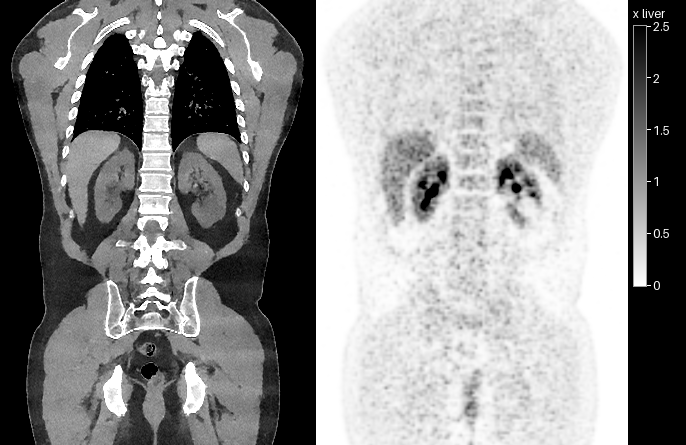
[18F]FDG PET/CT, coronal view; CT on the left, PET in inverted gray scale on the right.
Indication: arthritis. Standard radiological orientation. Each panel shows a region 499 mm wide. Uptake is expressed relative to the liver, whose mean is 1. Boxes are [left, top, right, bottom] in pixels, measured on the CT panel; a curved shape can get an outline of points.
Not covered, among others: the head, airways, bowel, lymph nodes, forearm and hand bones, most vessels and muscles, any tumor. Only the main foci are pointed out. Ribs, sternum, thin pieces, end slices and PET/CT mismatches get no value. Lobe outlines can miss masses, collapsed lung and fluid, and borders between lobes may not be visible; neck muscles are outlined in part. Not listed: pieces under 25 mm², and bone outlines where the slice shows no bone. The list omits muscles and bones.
The plane lies in the back part of the trunk.
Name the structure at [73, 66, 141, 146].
Right lower lobe, mean uptake 0.3 times the liver's.
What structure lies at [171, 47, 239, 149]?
Left lower lobe, mean uptake 0.4 times the liver's.
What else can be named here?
Right kidney: [93, 149, 134, 220]; mean uptake 1.5 times the liver's
Spleen: [196, 131, 243, 183]; mean uptake 0.9 times the liver's
Liver: [66, 130, 118, 224]; mean uptake on this slice 1.0 times the whole liver's mean
Left upper lobe: outline 196,30 209,37 209,40 219,52 228,74 232,95 215,78 202,57 188,46; mean uptake 0.4 times the liver's
Right upper lobe: [82, 32, 135, 89]; mean uptake 0.3 times the liver's
Left kidney: [178, 151, 225, 226]; mean uptake 1.1 times the liver's
Increased uptake in or close to the left kidney lies at [183, 166, 196, 185], [196, 182, 204, 191] and [199, 165, 203, 170]; highest among them: peak above 2.5 times the liver's mean, the top of the scale. On PET there is increased uptake at [102, 177, 122, 210] and [121, 171, 129, 183], in or next to the right kidney (highest among them: peak above 2.5 times the liver's mean, the top of the scale).